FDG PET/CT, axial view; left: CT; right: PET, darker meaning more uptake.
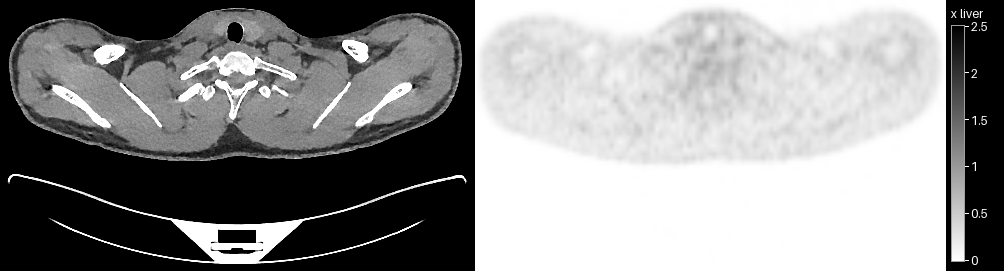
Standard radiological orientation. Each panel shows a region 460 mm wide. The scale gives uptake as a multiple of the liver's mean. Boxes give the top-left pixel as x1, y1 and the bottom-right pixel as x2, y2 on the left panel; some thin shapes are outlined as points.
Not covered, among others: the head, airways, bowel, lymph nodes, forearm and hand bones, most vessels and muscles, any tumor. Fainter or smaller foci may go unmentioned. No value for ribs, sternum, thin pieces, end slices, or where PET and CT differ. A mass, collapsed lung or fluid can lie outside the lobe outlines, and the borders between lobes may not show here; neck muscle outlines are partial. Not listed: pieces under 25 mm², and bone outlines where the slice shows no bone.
Level of the thoracic inlet.
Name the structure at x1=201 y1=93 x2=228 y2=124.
Right deep back muscles, mean uptake 0.4 times the liver's.
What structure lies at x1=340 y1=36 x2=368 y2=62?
Left clavicle, mean uptake 0.2 times the liver's.
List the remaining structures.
Left scapula: outline 399,84 407,84 408,88 404,94 375,109 364,125 352,128 352,122 368,112 392,87 and x1=314 y1=84 x2=350 y2=128
Right scapula: outline 58,89 72,90 86,99 97,113 112,122 116,131 102,126 80,106 62,97 and x1=117 y1=84 x2=161 y2=126 and x1=79 y1=52 x2=100 y2=69
Right thyroid lobe: x1=216 y1=20 x2=238 y2=34
Vertebrae (parts of two levels): x1=219 y1=52 x2=253 y2=75 and x1=216 y1=79 x2=225 y2=85 and outline 246,84 248,86 255,84 255,86 242,96 235,115 231,115 230,98 219,86 227,86 231,92 239,93 and x1=202 y1=86 x2=216 y2=100 and x1=256 y1=86 x2=270 y2=98; mean uptake 0.7 times the liver's
Right clavicle: x1=96 y1=43 x2=127 y2=63; mean uptake 0.1 times the liver's
Left ribs: outline 256,58 290,71 295,76 294,80 258,67 and x1=273 y1=84 x2=287 y2=95
Right ribs: x1=181 y1=58 x2=218 y2=80 and x1=179 y1=82 x2=204 y2=100
Left deep back muscles: x1=241 y1=93 x2=271 y2=124; mean uptake 0.4 times the liver's
Left thyroid lobe: x1=239 y1=20 x2=261 y2=40; mean uptake 0.4 times the liver's